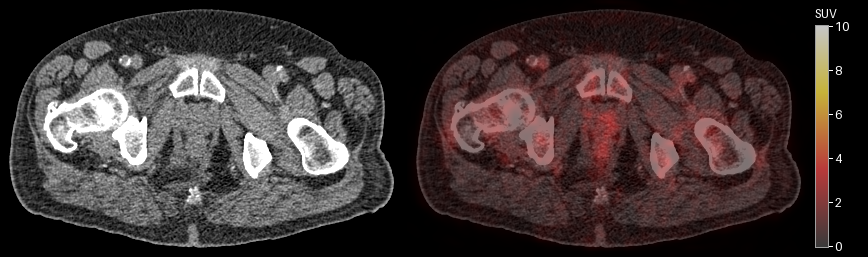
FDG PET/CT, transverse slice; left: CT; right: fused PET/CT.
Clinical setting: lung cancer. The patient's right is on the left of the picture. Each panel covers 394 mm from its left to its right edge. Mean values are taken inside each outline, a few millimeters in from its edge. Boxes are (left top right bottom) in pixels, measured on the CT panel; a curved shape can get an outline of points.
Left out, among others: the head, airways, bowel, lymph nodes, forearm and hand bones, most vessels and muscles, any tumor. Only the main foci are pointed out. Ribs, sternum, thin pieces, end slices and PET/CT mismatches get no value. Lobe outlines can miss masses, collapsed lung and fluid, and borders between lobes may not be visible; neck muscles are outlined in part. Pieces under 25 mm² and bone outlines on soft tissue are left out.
The slice passes through the pelvis.
| Structure | Location | Uptake |
|---|---|---|
| right femoral artery | (119 55 129 65) | - |
| right femoral vein | (130 55 141 68) | - |
| left gluteus maximus | (210 177 357 225) | SUVmean 0.7 |
| right gluteus maximus | (42 155 170 224) | SUVmean 0.6 |
| left iliopsoas | (290 86 317 114) | SUVmean 0.8 |
| right iliopsoas | (85 65 117 84) | SUVmean 0.7 |
| left ischium | (244 132 270 178) | SUVmean 1.5 |
| left pubic bone | (201 69 224 102) | SUVmean 1.6 |
| right ischium | (113 117 146 165) | SUVmean 1.5 |
| right pubic bone | (170 65 197 97) | SUVmean 1.8 |
| coccyx or lowest sacrum | (187 189 198 202) | - |
| left femur | (287 118 348 174) | SUVmean 1.2 |
| right femur | (43 88 128 152) | SUVmean 1.2 |